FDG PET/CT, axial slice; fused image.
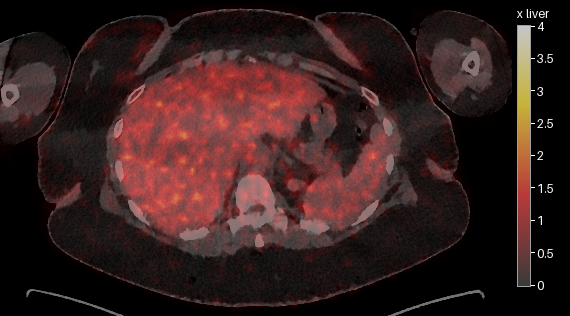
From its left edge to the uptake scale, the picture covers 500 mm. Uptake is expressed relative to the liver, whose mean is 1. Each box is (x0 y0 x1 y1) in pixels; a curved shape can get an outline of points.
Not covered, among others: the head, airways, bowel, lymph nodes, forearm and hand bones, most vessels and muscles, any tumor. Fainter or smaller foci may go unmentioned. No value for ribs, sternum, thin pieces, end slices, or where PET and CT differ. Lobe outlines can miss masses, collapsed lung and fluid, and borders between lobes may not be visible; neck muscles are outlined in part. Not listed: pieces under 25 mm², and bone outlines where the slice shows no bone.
Abdomen.
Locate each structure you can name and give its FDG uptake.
| Structure | Location | Uptake |
|---|---|---|
| left adrenal gland | (278 161 283 171) | - |
| right adrenal gland | (232 157 238 170) | - |
| left kidney | (287 178 304 191) | - |
| liver | (121 65 324 230) | mean uptake on this slice 1.0 times the whole liver's mean |
| pancreas | (298 140 338 173) | - |
| spleen | (304 126 386 223) | mean uptake 0.8 times the liver's |
| stomach | (308 100 335 141) | mean uptake 0.4 times the liver's |
| aorta | (252 148 272 170) | mean uptake 0.7 times the liver's |
| inferior vena cava | (235 146 243 156) | - |
| left deep back muscles | (263 226 313 248) | mean uptake 0.2 times the liver's |
| right deep back muscles | (200 227 254 252) | mean uptake 0.2 times the liver's |
| left humerus | (462 49 479 74) | mean uptake 0.2 times the liver's |
| right humerus | (1 83 19 105) | mean uptake 0.2 times the liver's |
| vertebrae (parts of two levels) | (227 177 286 233) and (255 237 263 246) | mean uptake 0.6 times the liver's |
| right ribs | (127 84 143 102) and (115 119 122 135) and (115 161 122 180) and (127 199 148 223) and (180 229 208 239) | - |
| left ribs | (361 87 377 103) and (383 118 391 134) and (388 155 393 174) and (352 199 377 225) and (300 221 329 232) | - |